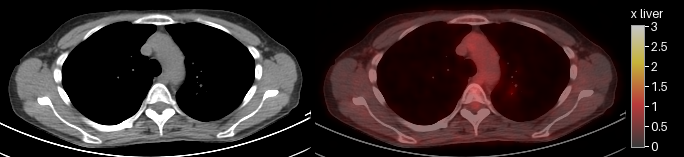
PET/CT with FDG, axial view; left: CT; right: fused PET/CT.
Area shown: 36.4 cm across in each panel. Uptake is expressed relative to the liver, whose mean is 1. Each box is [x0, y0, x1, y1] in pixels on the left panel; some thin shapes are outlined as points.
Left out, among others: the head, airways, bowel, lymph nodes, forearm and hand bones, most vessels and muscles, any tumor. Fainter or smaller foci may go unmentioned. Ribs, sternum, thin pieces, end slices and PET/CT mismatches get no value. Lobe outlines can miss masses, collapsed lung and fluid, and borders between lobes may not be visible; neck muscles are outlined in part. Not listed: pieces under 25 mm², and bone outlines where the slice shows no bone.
The slice passes through the chest.
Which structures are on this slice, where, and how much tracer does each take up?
[{"structure": "left upper lobe", "location": "[166, 24, 254, 120]", "uptake": "mean uptake 0.2 times the liver's"}, {"structure": "right upper lobe", "location": "[62, 22, 154, 124]", "uptake": "mean uptake 0.2 times the liver's"}, {"structure": "aorta", "location": "[159, 40, 182, 79]"}, {"structure": "left deep back muscles", "location": "[165, 117, 188, 132]", "uptake": "mean uptake 0.3 times the liver's"}, {"structure": "right deep back muscles", "location": "[133, 119, 157, 134]", "uptake": "mean uptake 0.3 times the liver's"}, {"structure": "left scapula", "location": "outline 268,90 276,90 277,92 272,96 266,97 253,114 242,120 235,127 232,135 218,136 219,133 227,130 256,110 265,92"}, {"structure": "right scapula", "location": "outline 41,97 47,97 50,100 54,110 62,119 98,138 100,141 85,141 80,131 57,116 48,104 39,103 38,98"}, {"structure": "sternum", "location": "[138, 15, 173, 24]"}, {"structure": "vertebrae (parts of two levels)", "location": "[147, 83, 171, 103] and outline 170,109 173,110 174,113 163,123 161,132 159,126 145,113 149,112 161,116 and [147, 109, 154, 113]", "uptake": "mean uptake 0.7 times the liver's"}, {"structure": "right ribs", "location": "[84, 27, 100, 39] and [57, 54, 66, 65] and [54, 71, 61, 82] and [59, 89, 70, 104] and outline 144,103 145,108 130,126 102,130 90,123 93,122 104,126 118,125 133,116"}, {"structure": "left ribs", "location": "[205, 22, 228, 32] and [249, 48, 258, 58] and [255, 66, 260, 79] and [242, 88, 254, 106] and [173, 101, 183, 114]"}]